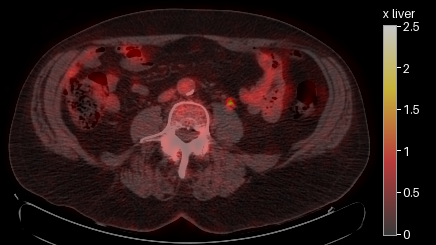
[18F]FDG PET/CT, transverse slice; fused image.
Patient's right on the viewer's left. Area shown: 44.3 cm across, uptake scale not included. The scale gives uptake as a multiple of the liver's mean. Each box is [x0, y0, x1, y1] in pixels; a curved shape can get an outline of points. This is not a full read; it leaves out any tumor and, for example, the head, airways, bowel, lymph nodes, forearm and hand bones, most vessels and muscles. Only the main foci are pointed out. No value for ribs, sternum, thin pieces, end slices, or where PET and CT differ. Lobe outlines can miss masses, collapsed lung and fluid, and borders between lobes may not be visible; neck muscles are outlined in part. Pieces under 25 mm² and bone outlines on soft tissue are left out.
Abdomen.
Structures:
Aorta: [177, 78, 194, 93]; mean uptake 0.8 times the liver's
Inferior vena cava: [158, 89, 174, 101]
Left deep back muscles: [190, 153, 243, 198]; mean uptake 0.2 times the liver's
Right deep back muscles: [122, 149, 176, 197]; mean uptake 0.2 times the liver's
Left psoas: [213, 105, 240, 143]; mean uptake 0.2 times the liver's
Right psoas: [133, 107, 162, 138]; mean uptake 0.3 times the liver's
Vertebrae (parts of two levels): outline 180,102 196,103 205,109 209,135 209,139 202,141 204,152 191,150 188,153 182,177 179,175 182,159 179,147 174,149 173,156 164,151 158,140 140,142 145,137 161,132 167,125 171,109 and [203, 140, 207, 146]; mean uptake 0.6 times the liver's